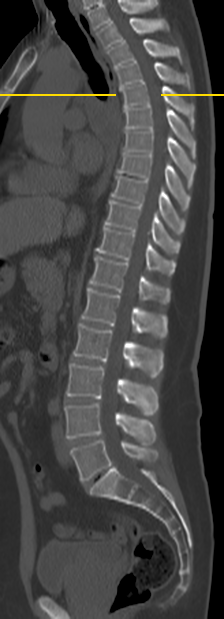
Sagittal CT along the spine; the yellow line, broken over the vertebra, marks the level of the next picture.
The line runs through the body of T5.
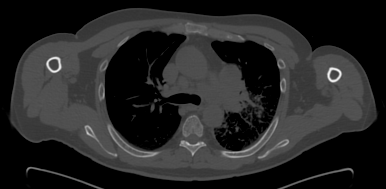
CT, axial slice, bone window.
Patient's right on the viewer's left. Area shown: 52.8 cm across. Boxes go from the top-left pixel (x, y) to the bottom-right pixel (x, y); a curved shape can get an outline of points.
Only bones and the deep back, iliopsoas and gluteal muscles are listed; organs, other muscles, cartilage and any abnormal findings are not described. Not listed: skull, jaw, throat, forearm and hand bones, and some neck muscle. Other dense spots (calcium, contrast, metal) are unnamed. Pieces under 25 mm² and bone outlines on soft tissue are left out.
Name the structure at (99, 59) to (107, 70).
Right 4th rib.
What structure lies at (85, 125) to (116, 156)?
Right scapula.
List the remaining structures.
Right humerus: (46, 56) to (61, 72)
Left 5th rib: (280, 78) to (285, 91)
Left 6th rib: outline (276, 117) (277, 123) (272, 134) (254, 153) (242, 157) (228, 157) (220, 154) (220, 151) (241, 151) (255, 145)
Left deep back muscles: (196, 149) to (219, 165)
Right deep back muscles: (166, 148) to (189, 162)
Right 3rd rib: (118, 36) to (128, 46)
T5 vertebra: (182, 115) to (203, 136) and outline (182, 140) (183, 142) (192, 145) (200, 142) (203, 142) (205, 145) (200, 146) (192, 155) (186, 147) (179, 145)
Right 5th rib: (98, 83) to (104, 100)
Left 4th rib: (277, 59) to (285, 67)
Sternum: (184, 23) to (207, 34)
Right 6th rib: outline (107, 124) (112, 126) (118, 136) (130, 147) (140, 151) (160, 152) (146, 157) (128, 153) (111, 137)
Left scapula: (258, 139) to (288, 158)
Left 3rd rib: (264, 43) to (273, 49)
Left humerus: (326, 67) to (341, 82)